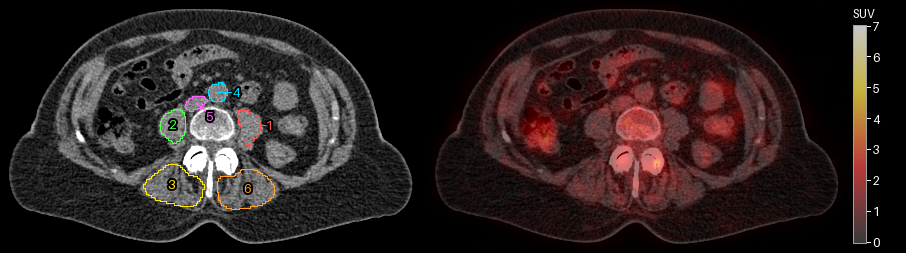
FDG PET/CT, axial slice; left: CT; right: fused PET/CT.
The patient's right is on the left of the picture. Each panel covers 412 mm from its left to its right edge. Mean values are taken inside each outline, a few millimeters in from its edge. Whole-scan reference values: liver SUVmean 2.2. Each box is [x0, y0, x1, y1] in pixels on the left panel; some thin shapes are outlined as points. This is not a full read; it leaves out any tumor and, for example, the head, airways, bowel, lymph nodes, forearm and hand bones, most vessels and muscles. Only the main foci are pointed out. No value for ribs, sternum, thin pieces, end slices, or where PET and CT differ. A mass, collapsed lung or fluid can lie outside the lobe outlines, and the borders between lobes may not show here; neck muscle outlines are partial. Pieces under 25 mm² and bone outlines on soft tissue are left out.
Abdominal level.
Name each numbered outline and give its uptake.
1: left psoas muscle, mean SUV 0.8
2: right psoas muscle, mean SUV 0.8
3: right paraspinal muscles, mean SUV 0.9
4: aorta, mean SUV 1.4, below the liver
5: IVC, mean SUV 1.6, below the liver
6: left paraspinal muscles, mean SUV 1.0
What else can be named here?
Vertebrae (parts of two levels): [189, 107, 234, 140] and [183, 145, 205, 167] and [217, 149, 236, 172] and [191, 155, 205, 171] and [217, 156, 230, 174] and [206, 161, 212, 197]; mean SUV 2.2